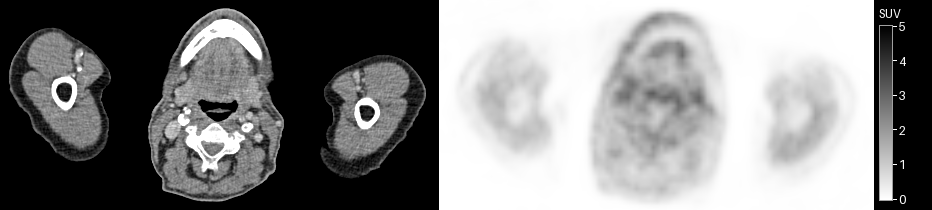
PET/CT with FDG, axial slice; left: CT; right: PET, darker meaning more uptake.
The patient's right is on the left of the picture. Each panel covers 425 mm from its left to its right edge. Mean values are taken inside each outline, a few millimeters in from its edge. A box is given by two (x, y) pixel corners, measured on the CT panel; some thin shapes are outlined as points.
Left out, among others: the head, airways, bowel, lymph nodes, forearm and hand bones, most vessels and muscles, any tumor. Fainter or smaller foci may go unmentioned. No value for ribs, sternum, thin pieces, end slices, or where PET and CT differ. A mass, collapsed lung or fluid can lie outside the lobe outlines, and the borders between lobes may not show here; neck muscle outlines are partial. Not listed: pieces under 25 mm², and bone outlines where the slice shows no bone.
Level of the middle cervical spine.
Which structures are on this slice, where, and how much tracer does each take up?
Left humerus, (355, 98)-(379, 129), SUVmean 0.8. Right humerus, (52, 77)-(76, 110), SUVmean 1.2. Cervical vertebra (187, 124)-(244, 170): SUVmean 1.8.
There is a focus of increased uptake at the level of the middle of the neck, near the midline, in front of the spine (peak SUV 3.2 in this picture), at (208, 91)-(217, 97). Focal uptake at the level of the middle of the neck, left of the midline, in front of the spine, at (221, 94)-(242, 109): peak SUV 3.0 in this picture.